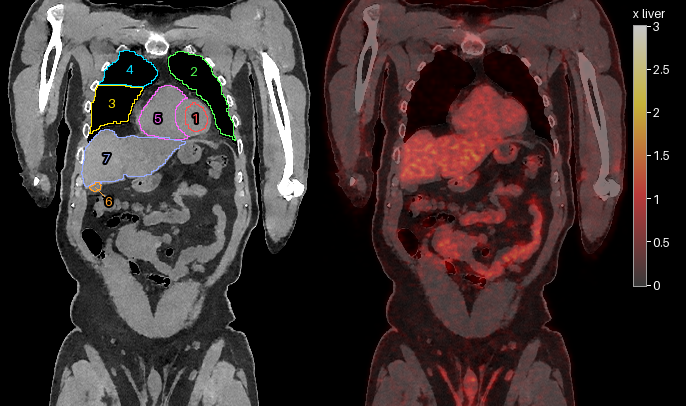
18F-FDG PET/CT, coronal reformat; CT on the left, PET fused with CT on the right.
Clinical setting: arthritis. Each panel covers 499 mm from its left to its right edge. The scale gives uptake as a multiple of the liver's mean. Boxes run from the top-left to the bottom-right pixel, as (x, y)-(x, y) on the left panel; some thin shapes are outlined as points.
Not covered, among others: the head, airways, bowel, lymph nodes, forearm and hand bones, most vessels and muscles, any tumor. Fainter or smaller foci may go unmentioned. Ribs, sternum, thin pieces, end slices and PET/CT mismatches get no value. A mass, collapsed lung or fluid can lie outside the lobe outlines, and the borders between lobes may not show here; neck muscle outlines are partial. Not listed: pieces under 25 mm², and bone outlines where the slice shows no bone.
The plane lies in the front part of the trunk.
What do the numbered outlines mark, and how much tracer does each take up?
1: left ventricle, mean uptake 0.7 times the liver's
2: left upper lobe, mean uptake 0.2 times the liver's
3: right middle lobe, mean uptake 0.1 times the liver's
4: right upper lobe, mean uptake 0.1 times the liver's
5: right ventricle, mean uptake 0.8 times the liver's
6: gallbladder
7: liver, here 1.0 times the whole liver's mean
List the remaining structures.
Right lower lobe: (88, 131)-(96, 139)
Stomach: (178, 141)-(201, 163) and (131, 172)-(160, 191); mean uptake 0.5 times the liver's
Myocardium: (176, 99)-(212, 135); mean uptake 0.7 times the liver's
Left humerus: outline (262, 49) (268, 51) (277, 66) (288, 116) (291, 140) (290, 179) (293, 182) (293, 189) (290, 193) (281, 193) (278, 189) (285, 171) (285, 149) (283, 148) (282, 137) (278, 130) (271, 103) (269, 87) (264, 76) and (257, 9)-(262, 19); mean uptake 0.2 times the liver's
Right humerus: (39, 2)-(64, 109) and (35, 177)-(37, 183); mean uptake 0.1 times the liver's
Sternum: (144, 31)-(167, 55)
Right ribs: (117, 46)-(128, 50) and (101, 62)-(109, 71) and (91, 81)-(98, 90) and (85, 101)-(91, 111) and (83, 124)-(89, 138) and (77, 149)-(82, 163)
Left ribs: (185, 46)-(194, 53) and (204, 57)-(213, 66) and (218, 76)-(224, 85) and (226, 95)-(231, 105) and (232, 116)-(237, 126) and (237, 140)-(241, 154) and (238, 172)-(241, 179)